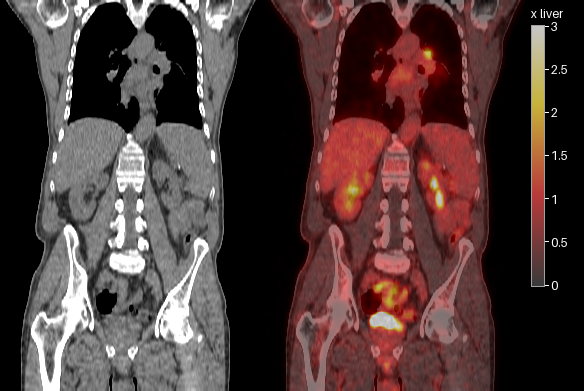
PET/CT with FDG, coronal slice; CT on the left, PET fused with CT on the right.
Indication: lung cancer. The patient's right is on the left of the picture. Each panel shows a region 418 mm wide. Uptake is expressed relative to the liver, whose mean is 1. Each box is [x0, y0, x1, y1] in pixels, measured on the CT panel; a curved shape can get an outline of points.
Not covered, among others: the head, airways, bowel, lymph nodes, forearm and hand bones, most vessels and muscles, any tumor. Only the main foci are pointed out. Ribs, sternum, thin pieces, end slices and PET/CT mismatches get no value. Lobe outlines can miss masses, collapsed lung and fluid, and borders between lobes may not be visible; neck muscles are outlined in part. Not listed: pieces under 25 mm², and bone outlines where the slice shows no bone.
The plane lies in the middle of the trunk.
| Structure | Location | Uptake |
|---|---|---|
| bladder | [104, 319, 140, 337] | peak above the display maximum of 3 x liver |
| left kidney | [152, 160, 180, 209] | about 1.5 x liver |
| right kidney | [68, 172, 108, 218] | about 1.3 x liver |
| liver | [54, 119, 121, 193] | here 1.1 times the whole liver's mean |
| lower lobe of the left lung | outline 164,84 173,105 177,109 181,109 181,112 186,113 191,119 201,119 201,127 185,124 184,121 161,121 160,124 157,124 158,109 154,94 155,91 162,91 | about 0.4 x liver |
| lower lobe of the right lung | [68, 81, 138, 130] | about 0.4 x liver |
| middle lobe of the right lung | [71, 69, 110, 102] | about 0.2 x liver |
| upper lobe of the left lung | [145, 6, 200, 118] | about 0.3 x liver |
| upper lobe of the right lung | [74, 3, 135, 71] and [114, 63, 116, 68] | about 0.2 x liver |
| spleen | [158, 125, 210, 199] | about 0.8 x liver |
| aorta | [135, 113, 155, 140] and [136, 34, 154, 62] | about 0.8 x liver |
| left iliac vein | [147, 269, 161, 299] | about 0.7 x liver |
| right iliac vein | [97, 272, 106, 287] | - |
| pulmonary artery | [150, 53, 163, 62] | - |
| left gluteus medius | [202, 256, 220, 321] | about 0.3 x liver |
| right gluteus medius | [32, 238, 64, 315] | about 0.4 x liver |
| left gluteus minimus | [191, 272, 205, 324] | about 0.3 x liver |
| right gluteus minimus | outline 65,263 67,263 69,269 65,293 60,300 59,306 53,312 44,312 50,306 51,300 59,287 | about 0.4 x liver |
| left iliopsoas muscle | outline 147,175 152,193 157,200 173,265 177,266 187,253 193,253 192,265 184,277 181,278 181,281 171,290 166,290 164,287 163,275 152,246 150,222 147,218 146,209 147,197 144,190 and [179, 350, 189, 365] | about 0.3 x liver |
| right psoas muscle | [85, 175, 115, 255] | about 0.3 x liver |
| right iliopsoas muscle | [78, 253, 83, 265] | - |
| left iliac bone and acetabulum | outline 197,238 202,238 205,241 207,249 196,269 193,284 190,288 190,296 187,300 188,315 171,315 170,318 164,318 162,324 158,325 159,334 156,337 155,325 158,313 170,291 183,281 183,278 193,265 194,244 | about 0.5 x liver |
| left pubis | [128, 347, 137, 359] | - |
| right iliac bone and acetabulum | [62, 225, 93, 331] | about 0.6 x liver |
| right pubis | [106, 347, 114, 356] | - |
| sacrum | [109, 253, 143, 271] | about 0.8 x liver |
| left clavicle | [186, 0, 193, 2] | - |
| right clavicle | [78, 0, 88, 8] | - |
| left femur | [161, 313, 200, 343] and [191, 388, 194, 390] | about 0.3 x liver |
| right femur | [32, 303, 88, 390] | about 0.4 x liver |
| left humerus | [205, 0, 233, 21] | about 0.1 x liver |
| right humerus | [37, 0, 68, 27] | about 0.3 x liver |
| left scapula | [205, 13, 222, 30] and [191, 0, 198, 12] | - |
| right scapula | [74, 6, 81, 15] | - |
| vertebrae (parts of 8 levels) | [125, 0, 154, 15] and [132, 19, 143, 27] and [123, 141, 141, 152] and [117, 156, 143, 174] and [117, 178, 143, 190] and [115, 200, 122, 212] and [136, 200, 143, 212] and [110, 216, 124, 230] and [136, 216, 146, 230] and [109, 231, 123, 246] and [138, 238, 147, 249] and [128, 250, 137, 255] | about 0.8 x liver |
| right ribs | [107, 0, 119, 2] and [82, 6, 94, 24] and [74, 31, 79, 40] and [71, 47, 75, 55] and [69, 63, 72, 71] and [67, 78, 72, 87] and [66, 91, 71, 99] and [65, 106, 69, 118] and [59, 128, 62, 140] and [53, 153, 55, 162] and [51, 181, 53, 190] | - |
| left ribs | outline 163,0 177,0 178,3 182,3 182,5 186,9 187,15 184,15 183,12 180,12 180,9 176,8 175,5 172,5 171,2 163,2 and [193, 25, 197, 37] and [197, 44, 201, 52] and [197, 56, 201, 68] and [197, 72, 202, 83] and [197, 88, 202, 96] and [199, 103, 204, 115] and [205, 125, 209, 137] and [211, 150, 214, 162] and [210, 188, 214, 199] | - |
Increased uptake in or close to the left kidney lies at [165, 178, 172, 187] and [171, 191, 177, 205]; highest among them: peak above the display maximum of 3 x liver. On PET there is increased uptake at [84, 188, 92, 196], in or next to the right kidney (up to 2.7 x liver).
Focal uptake in the chest, left of the midline, next to the upper lobe of the left lung and the pulmonary artery, at [158, 47, 168, 58]: up to 2.4 x liver.
Further areas of uptake in the abdomen or pelvis: [111, 285, 117, 290]; up to 2.5 x liver.